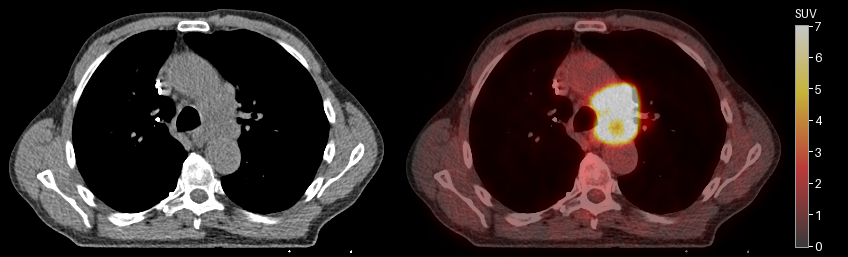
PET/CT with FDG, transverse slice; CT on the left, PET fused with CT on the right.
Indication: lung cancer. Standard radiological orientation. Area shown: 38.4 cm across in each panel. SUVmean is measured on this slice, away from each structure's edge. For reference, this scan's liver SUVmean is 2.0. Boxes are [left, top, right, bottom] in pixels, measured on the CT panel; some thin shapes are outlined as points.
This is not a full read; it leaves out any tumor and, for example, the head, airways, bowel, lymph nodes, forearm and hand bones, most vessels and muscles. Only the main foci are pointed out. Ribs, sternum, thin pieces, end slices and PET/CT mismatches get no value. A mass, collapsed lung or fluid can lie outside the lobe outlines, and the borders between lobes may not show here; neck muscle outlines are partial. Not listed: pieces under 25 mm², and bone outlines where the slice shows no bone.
The slice passes through the chest.
On this slice:
- Left lower lobe: [222, 151, 316, 213]; SUVmean about 0.4, well below the liver
- Right lower lobe: [102, 151, 185, 211]; SUVmean about 0.4, well below the liver
- Left upper lobe: [185, 31, 327, 167]; SUVmean about 0.3, well below the liver
- Right upper lobe: [72, 31, 182, 197]; SUVmean about 0.4, well below the liver
- Aorta: [169, 55, 228, 117] and [206, 120, 241, 174]; SUVmean about 1.4 away from the focus, below the liver
- Left deep back muscles: [203, 212, 238, 228]; SUVmean about 0.8
- Right deep back muscles: [159, 209, 193, 230]; SUVmean about 1.0
- Left scapula: outline 359,144 363,146 361,157 345,173 328,184 319,193 321,195 317,199 315,197 324,184 344,170 353,149
- Right scapula: outline 46,170 51,172 57,188 73,199 86,215 87,223 92,226 90,228 65,198 54,189 47,187 38,178 38,175
- Sternum: [178, 21, 208, 30]
- Vertebrae (parts of two levels): [183, 154, 205, 168] and [163, 164, 224, 214] and [194, 218, 199, 228]; SUVmean about 1.3
- Right ribs: [74, 55, 104, 105] and [66, 141, 74, 168] and outline 179,181 181,182 183,187 182,192 178,196 167,201 165,205 161,208 156,208 154,207 153,208 151,208 150,210 146,211 144,214 144,217 143,217 142,219 136,220 135,222 131,222 130,224 115,224 113,220 109,219 112,215 114,215 115,214 138,214 139,212 147,211 148,209 153,208 154,206 156,206 163,200 166,199 169,196 170,193 173,192 175,190 and [79, 186, 94, 205]
- Left ribs: [282, 44, 307, 68] and [323, 101, 335, 122] and [323, 144, 333, 162] and [305, 178, 321, 200] and [215, 182, 222, 193] and [245, 213, 273, 222]
An area of increased uptake lies at the edge of the aorta, covering [189, 81, 244, 144]; peak over SUV 7, where the scale ends.